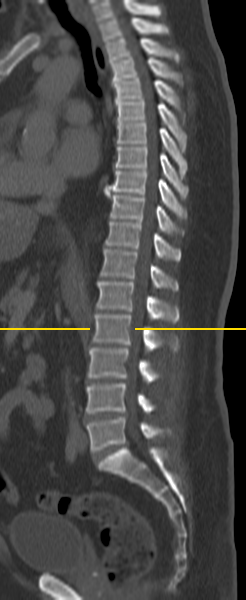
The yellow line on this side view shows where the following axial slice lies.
The line runs through the body of L2.
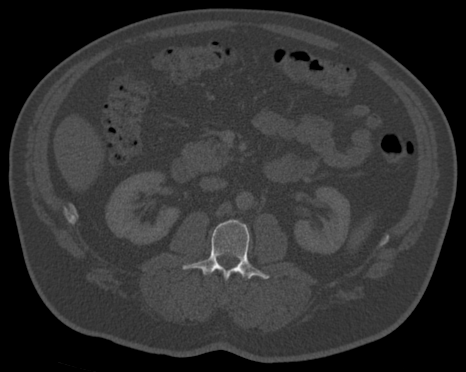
Axial CT, bone window.
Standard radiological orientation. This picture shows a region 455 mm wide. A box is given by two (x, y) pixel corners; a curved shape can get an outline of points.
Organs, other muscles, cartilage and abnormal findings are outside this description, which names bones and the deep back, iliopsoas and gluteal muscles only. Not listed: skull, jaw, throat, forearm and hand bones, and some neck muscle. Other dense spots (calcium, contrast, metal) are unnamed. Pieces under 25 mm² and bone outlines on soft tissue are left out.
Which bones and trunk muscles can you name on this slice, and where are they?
Labeled structures:
- L2 vertebra: outline (228, 220) (244, 223) (248, 232) (245, 258) (267, 278) (259, 275) (248, 278) (239, 271) (232, 271) (225, 279) (223, 271) (218, 268) (203, 273) (201, 267) (183, 267) (211, 256) (212, 232) (215, 226)
- Left 11th rib: (380, 236)-(388, 244)
- Right 11th rib: (65, 203)-(77, 222)
- Left deep back muscles: (231, 276)-(305, 328)
- Right deep back muscles: (143, 271)-(219, 319)
- Left psoas: (254, 214)-(285, 262)
- Right psoas: (172, 212)-(207, 255)